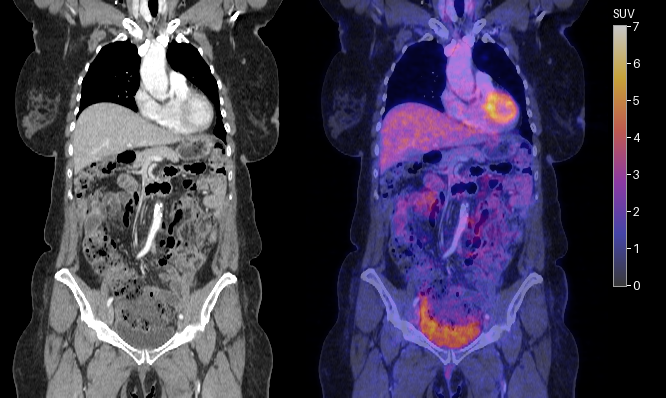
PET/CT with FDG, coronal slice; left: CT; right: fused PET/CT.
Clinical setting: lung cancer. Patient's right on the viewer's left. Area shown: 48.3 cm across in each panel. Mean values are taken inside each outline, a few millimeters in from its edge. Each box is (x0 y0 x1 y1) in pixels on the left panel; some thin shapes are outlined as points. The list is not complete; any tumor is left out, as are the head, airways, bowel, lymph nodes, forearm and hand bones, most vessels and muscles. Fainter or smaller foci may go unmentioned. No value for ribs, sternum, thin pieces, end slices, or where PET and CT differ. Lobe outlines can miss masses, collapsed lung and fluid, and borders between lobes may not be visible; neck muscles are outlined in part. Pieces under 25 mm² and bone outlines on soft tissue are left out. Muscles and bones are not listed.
The plane lies in the front part of the trunk.
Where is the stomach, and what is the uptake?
At (176 137 212 160); SUVmean 1.5, below the liver.
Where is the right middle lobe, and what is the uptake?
At (80 81 137 110); SUVmean 0.7, well below the liver.
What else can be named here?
Pulmonary artery: (169 71 184 83); SUVmean 1.9, below the liver
Pancreas: (132 146 178 172); SUVmean 1.8, below the liver
Right upper lobe: (82 39 138 83); SUVmean 0.6, well below the liver
Left external iliac or femoral vein: (177 319 182 329)
Right lower lobe: (78 109 81 114)
Right external iliac or femoral vein: (108 304 113 324)
Liver: (73 103 184 174); SUVmean 2.9
Portal and splenic vein: (146 156 162 162) and (126 145 131 147)
Urinary bladder: (115 323 173 348); peak SUV 5.6 in this picture
Left external iliac artery: (178 314 182 318)
Left lower lobe: (218 135 225 142)
Myocardium: (178 92 214 130); SUVmean 4.3, above the liver
Right thyroid lobe: (139 0 148 18); SUVmean 1.8, below the liver
Left common iliac artery: (152 244 156 252)
Right ventricle: (152 83 189 132); SUVmean 2.6, similar to the liver
Left thyroid lobe: (158 0 164 16)
Right atrium: (133 84 157 119); SUVmean 2.2, below the liver
Right iliac artery: outline 150,229 156,230 154,231 154,236 151,238 149,249 144,254 136,258 138,252 146,243 and (108 297 112 305)
Left ventricle: (189 98 209 127); SUVmean 3.7, above the liver
Aorta: (140 43 167 98) and (152 201 161 226); SUVmean 2.3, below the liver
Gallbladder: (101 156 115 162)
Left upper lobe: outline 171,41 188,43 194,47 208,66 217,84 218,110 225,134 216,136 214,132 216,127 216,105 212,99 182,72 171,67 171,62 167,57; SUVmean 0.6, well below the liver
Increased uptake in or close to the urinary bladder lies at (114 306 159 343), (136 342 139 343) and (153 325 166 337); brightest of these: peak SUV 5.6 in this picture.